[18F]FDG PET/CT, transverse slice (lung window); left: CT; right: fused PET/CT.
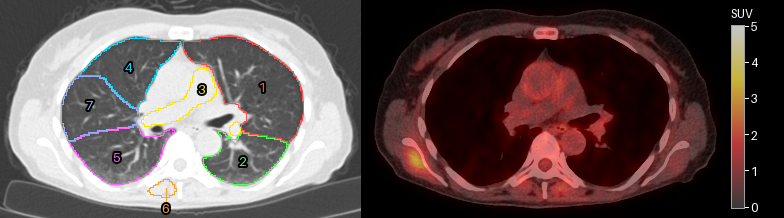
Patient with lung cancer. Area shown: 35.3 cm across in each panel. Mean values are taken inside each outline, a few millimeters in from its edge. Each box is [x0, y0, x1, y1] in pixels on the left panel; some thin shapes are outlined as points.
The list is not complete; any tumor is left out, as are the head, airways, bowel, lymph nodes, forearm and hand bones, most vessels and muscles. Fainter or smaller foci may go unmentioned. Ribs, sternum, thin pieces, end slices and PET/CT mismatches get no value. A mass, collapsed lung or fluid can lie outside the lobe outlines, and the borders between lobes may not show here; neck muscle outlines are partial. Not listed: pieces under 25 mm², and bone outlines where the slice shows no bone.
The slice passes through the chest.
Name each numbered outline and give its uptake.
1: left upper lobe, SUVmean about 0.3
2: left lower lobe, SUVmean about 0.5
3: pulmonary artery, SUVmean about 1.2
4: right upper lobe, SUVmean about 0.3
5: right lower lobe, SUVmean about 0.5
6: right deep back muscles, SUVmean about 1.1
7: right middle lobe, SUVmean about 0.3
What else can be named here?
Aorta: [157, 62, 186, 98] and [195, 128, 220, 155]; SUVmean about 1.3
Left deep back muscles: [184, 181, 214, 198]; SUVmean about 1.7
Left scapula: [278, 141, 323, 184]
Right scapula: [37, 138, 80, 183]
Sternum: [169, 27, 192, 38]
Vertebrae (parts of two levels): outline 178,133 191,141 194,148 191,163 212,186 192,175 166,175 147,186 149,178 169,163 166,145 and [177, 182, 182, 197]
Right ribs: [83, 42, 109, 67] and [56, 81, 66, 103] and [53, 118, 60, 137] and [61, 141, 71, 158] and [138, 154, 166, 186] and [83, 168, 119, 191]
Left ribs: [246, 36, 271, 52] and [290, 65, 303, 83] and [304, 99, 309, 120] and [294, 131, 303, 152] and [194, 153, 217, 185] and [244, 158, 286, 191]
A focus of increased uptake lies in the chest, right of the midline, next to the right scapula, at [46, 154, 56, 164]; peak SUV 3.2 in this picture.